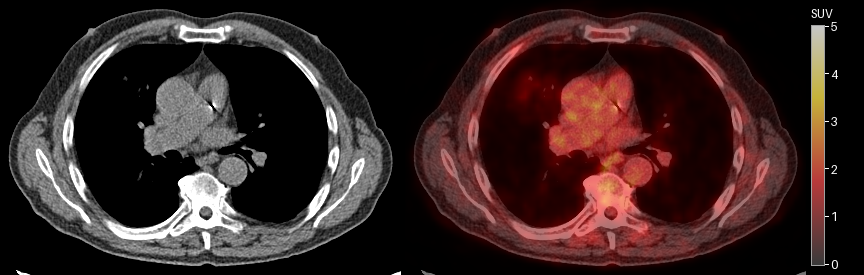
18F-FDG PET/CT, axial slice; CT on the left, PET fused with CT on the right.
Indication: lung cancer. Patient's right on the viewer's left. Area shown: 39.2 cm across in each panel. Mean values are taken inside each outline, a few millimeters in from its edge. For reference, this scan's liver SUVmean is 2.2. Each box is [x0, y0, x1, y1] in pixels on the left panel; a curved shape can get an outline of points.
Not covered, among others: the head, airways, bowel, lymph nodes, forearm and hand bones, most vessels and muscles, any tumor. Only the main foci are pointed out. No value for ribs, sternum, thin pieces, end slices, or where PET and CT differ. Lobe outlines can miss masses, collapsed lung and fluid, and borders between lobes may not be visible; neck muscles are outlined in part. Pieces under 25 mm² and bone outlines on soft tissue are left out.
Chest.
[{"structure": "left lower lobe", "location": "[233, 149, 324, 222]", "uptake": "SUVmean about 0.4, well below the liver"}, {"structure": "right lower lobe", "location": "[83, 155, 196, 227]", "uptake": "SUVmean about 0.5, well below the liver"}, {"structure": "left upper lobe", "location": "[205, 46, 326, 156]", "uptake": "SUVmean about 0.4, well below the liver"}, {"structure": "right upper lobe", "location": "[76, 43, 199, 167]", "uptake": "SUVmean about 0.4, well below the liver"}, {"structure": "aorta", "location": "[156, 79, 193, 114] and [217, 157, 247, 185]", "uptake": "SUVmean about 1.9, similar to the liver"}, {"structure": "pulmonary artery", "location": "outline 210,74 223,75 227,83 223,104 213,118 186,144 167,150 151,150 148,147 151,137 178,122 193,107 197,85 and [256, 152, 266, 164]", "uptake": "SUVmean about 2.0, similar to the liver"}, {"structure": "left deep back muscles", "location": "[211, 229, 247, 247]", "uptake": "SUVmean about 1.2"}, {"structure": "right deep back muscles", "location": "[165, 229, 201, 250]", "uptake": "SUVmean about 1.5"}, {"structure": "left scapula", "location": "outline 359,159 363,159 364,162 356,181 343,198 315,224 317,217 345,193 351,180 352,166"}, {"structure": "right scapula", "location": "outline 37,149 45,156 60,191 68,200 81,208 89,221 85,220 60,195 53,181 40,167 36,156"}, {"structure": "sternum", "location": "[180, 26, 223, 42]"}, {"structure": "vertebrae (parts of two levels)", "location": "[171, 172, 241, 235] and [202, 231, 209, 248]", "uptake": "SUVmean about 1.9"}, {"structure": "right ribs", "location": "[80, 48, 112, 87] and [63, 119, 72, 150] and [70, 165, 86, 201] and outline 184,200 189,204 189,211 161,238 123,238 108,224 130,229 150,228 171,217"}, {"structure": "left ribs", "location": "[288, 54, 318, 87] and [327, 108, 336, 133] and [328, 148, 338, 173] and [299, 186, 327, 225] and [221, 200, 235, 215]"}]